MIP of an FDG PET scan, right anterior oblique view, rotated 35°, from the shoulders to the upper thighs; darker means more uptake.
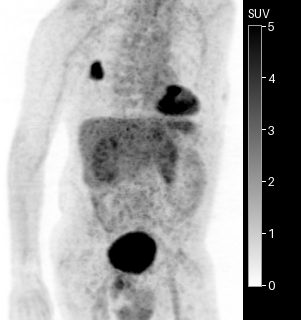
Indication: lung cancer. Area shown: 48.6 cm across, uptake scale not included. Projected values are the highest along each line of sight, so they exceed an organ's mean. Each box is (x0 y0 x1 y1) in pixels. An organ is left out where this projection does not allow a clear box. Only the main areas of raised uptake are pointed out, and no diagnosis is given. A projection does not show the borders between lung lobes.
Organs that stand out:
Heart: (137 71 204 119); peak above SUV 5, the top of the scale
Liver: (78 115 194 194); projected value about SUV 2.7
Left kidney: (147 124 183 189); peak SUV 4.4 in this picture
Right kidney: (85 133 125 189); peak SUV 4.7 in this picture
Urinary bladder: (106 230 158 275); peak above SUV 5, the top of the scale
A focus of increased uptake lies in the right lung field, in or next to the right lower lobe, at (88 61 104 80); peak above SUV 5, the top of the scale.